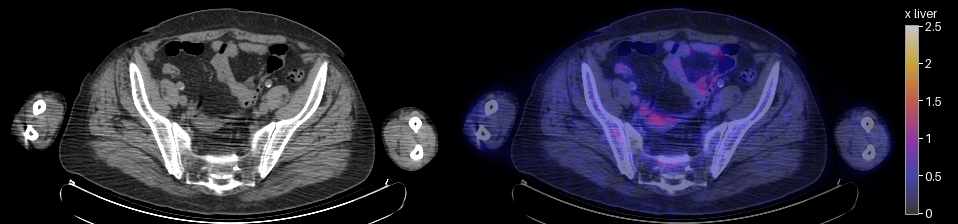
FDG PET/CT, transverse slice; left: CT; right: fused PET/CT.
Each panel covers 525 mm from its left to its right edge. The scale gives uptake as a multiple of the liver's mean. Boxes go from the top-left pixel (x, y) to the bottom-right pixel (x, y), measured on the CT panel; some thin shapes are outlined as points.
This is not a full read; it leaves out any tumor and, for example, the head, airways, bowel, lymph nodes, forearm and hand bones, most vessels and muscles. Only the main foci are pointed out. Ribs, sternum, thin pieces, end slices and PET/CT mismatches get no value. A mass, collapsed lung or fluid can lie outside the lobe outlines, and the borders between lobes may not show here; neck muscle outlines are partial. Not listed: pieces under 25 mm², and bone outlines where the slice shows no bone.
Pelvis.
Left iliac artery at (265, 80) to (271, 87). Right iliac artery: (177, 83) to (184, 90). Left iliac vein at (259, 102) to (267, 114). The right iliac vein is at (179, 96) to (186, 105). Left deep back muscles: (237, 188) to (246, 194). The right deep back muscles are at (192, 184) to (209, 192). Left gluteus maximus (259, 148) to (346, 197): mean uptake 0.2 times the liver's. Right gluteus maximus, outline (98, 139) (117, 142) (137, 151) (173, 178) (185, 192) (176, 194) (152, 186) (104, 161) (94, 153) (91, 146), mean uptake 0.3 times the liver's. Left gluteus medius, outline (343, 83) (351, 92) (349, 125) (345, 137) (286, 158) (284, 154) (295, 140) (331, 110), mean uptake 0.3 times the liver's. Right gluteus medius, outline (107, 70) (112, 74) (117, 108) (128, 121) (154, 141) (157, 147) (155, 152) (146, 151) (120, 138) (100, 135) (93, 129) (91, 119) (96, 86) (100, 76), mean uptake 0.3 times the liver's. Left gluteus minimus, outline (329, 71) (334, 71) (339, 76) (333, 100) (316, 122) (301, 128) (323, 98), mean uptake 0.3 times the liver's. Right gluteus minimus outline (119, 65) (125, 69) (131, 100) (145, 122) (145, 127) (131, 118) (120, 102) (116, 86) (116, 68): mean uptake 0.3 times the liver's. Left iliopsoas outline (317, 63) (320, 66) (319, 73) (300, 110) (290, 118) (278, 119) (275, 111) (267, 105) (265, 94) (273, 87) (282, 86) (292, 95) (303, 85): mean uptake 0.3 times the liver's. Right iliopsoas (137, 60) to (179, 115): mean uptake 0.3 times the liver's. The left ilium is at outline (324, 62) (325, 82) (317, 107) (292, 132) (274, 165) (262, 177) (261, 166) (273, 133) (273, 125) (290, 119) (301, 111) (311, 95), mean uptake 0.5 times the liver's. Right ilium, outline (131, 63) (139, 72) (149, 105) (171, 124) (179, 168) (176, 176) (168, 171) (153, 131) (134, 103) (130, 79), mean uptake 0.5 times the liver's. Sacrum, (173, 125) to (273, 193), mean uptake 0.4 times the liver's.